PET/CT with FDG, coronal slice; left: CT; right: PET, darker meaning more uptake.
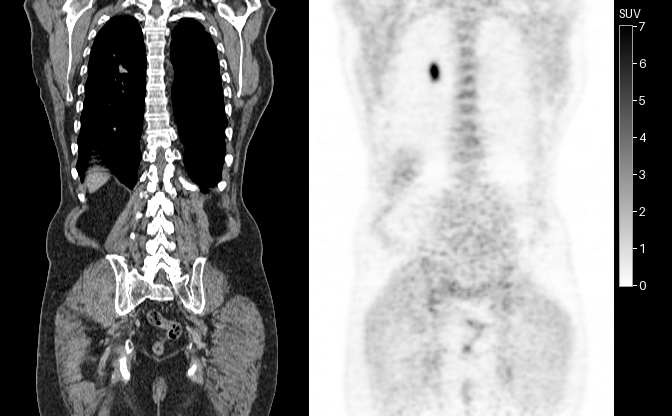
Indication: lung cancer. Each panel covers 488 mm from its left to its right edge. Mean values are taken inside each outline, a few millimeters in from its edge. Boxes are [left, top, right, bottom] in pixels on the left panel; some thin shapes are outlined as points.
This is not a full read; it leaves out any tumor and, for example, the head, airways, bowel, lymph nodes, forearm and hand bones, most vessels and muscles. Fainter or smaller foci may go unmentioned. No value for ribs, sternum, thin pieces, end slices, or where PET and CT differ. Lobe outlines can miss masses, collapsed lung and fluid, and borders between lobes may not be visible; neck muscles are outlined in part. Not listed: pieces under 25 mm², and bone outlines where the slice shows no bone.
The plane lies in the back part of the trunk.
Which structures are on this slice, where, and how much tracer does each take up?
| Structure | Location | Uptake |
|---|---|---|
| liver | [85, 169, 108, 192] | mean SUV 1.8 |
| lower lobe of the left lung | [171, 58, 226, 186] | mean SUV 0.3 |
| lower lobe of the right lung | [77, 67, 144, 188] | mean SUV 0.4 |
| upper lobe of the left lung | [171, 19, 216, 59] | mean SUV 0.4 |
| upper lobe of the right lung | [88, 17, 145, 78] | mean SUV 0.4 |
| left paraspinal muscles | [170, 191, 198, 261] | mean SUV 1.5 |
| right paraspinal muscles | [134, 251, 144, 259] and [140, 236, 146, 243] | - |
| left gluteus maximus | [208, 296, 261, 415] | mean SUV 1.1 |
| right gluteus maximus | [56, 307, 95, 415] | mean SUV 1.2 |
| left gluteus medius | [204, 264, 228, 308] | mean SUV 1.2 |
| right gluteus medius | [69, 259, 112, 314] | mean SUV 1.4 |
| left iliac bone | [189, 257, 205, 312] | mean SUV 2.1 |
| left ischium | [187, 364, 197, 376] | - |
| left pelvic bone | [188, 345, 190, 348] | - |
| right iliac bone | [106, 255, 130, 314] | mean SUV 2.1 |
| right ischium | [119, 356, 128, 379] | - |
| right pelvic bone | [126, 339, 131, 353] | - |
| sacrum | [128, 270, 172, 308] and [171, 275, 190, 308] | mean SUV 2.1 |
| left clavicle | [212, 0, 218, 3] | - |
| left scapula | outline 219,0 222,0 226,6 230,7 235,15 246,12 245,0 258,0 259,2 259,6 248,13 240,32 241,87 239,95 237,95 237,92 239,89 240,37 236,28 220,16 217,8 | mean SUV 1.3 |
| right scapula | outline 65,0 92,0 90,6 81,12 74,22 70,34 70,66 67,85 71,100 66,98 69,45 66,13 63,10 | mean SUV 1.4 |
| vertebrae (parts of 18 levels) | [146, 0, 151, 1] and [159, 0, 168, 3] and [132, 0, 150, 10] and [161, 0, 181, 12] and [145, 11, 168, 29] and [146, 32, 165, 44] and [147, 45, 163, 57] and [147, 58, 163, 72] and [146, 73, 163, 85] and [145, 86, 165, 100] and [145, 101, 167, 115] and [146, 118, 170, 132] and [147, 133, 170, 149] and [165, 148, 172, 162] and [149, 150, 155, 160] and [147, 165, 158, 190] and [163, 165, 173, 190] and [140, 182, 151, 198] and [170, 187, 175, 198] and [150, 191, 169, 213] and [145, 201, 153, 216] and [168, 202, 172, 214] and [151, 210, 169, 231] and [136, 212, 141, 216] and [147, 223, 151, 233] and [169, 223, 172, 231] and outline 159,227 169,244 168,246 165,246 159,241 156,244 155,250 152,252 150,240 153,240 159,233 and [130, 232, 133, 237] and outline 147,242 149,242 152,255 155,255 162,245 164,252 174,260 173,267 162,256 151,267 147,257 152,255 145,246 and [171, 244, 174, 248] and outline 146,257 146,261 151,268 159,264 160,262 163,262 171,270 174,270 177,267 176,260 178,259 179,261 177,269 174,274 169,274 167,271 165,271 163,267 159,267 156,271 150,273 146,269 142,269 | mean SUV 2.1 |
| right ribs | [124, 0, 131, 6] and [135, 13, 143, 20] and [98, 15, 108, 23] and [88, 30, 94, 38] and [83, 47, 89, 57] and [81, 66, 86, 74] and [77, 84, 83, 95] and [77, 101, 81, 111] and [75, 120, 80, 130] and [71, 142, 76, 153] and [143, 152, 147, 160] and [71, 169, 76, 177] and [140, 172, 145, 181] and [79, 193, 83, 201] | - |
| left ribs | [169, 11, 203, 20] and [209, 26, 216, 35] and [166, 28, 168, 33] and [218, 43, 223, 51] and [220, 60, 225, 68] and [222, 73, 228, 81] and [224, 88, 230, 96] and [225, 105, 230, 115] and [225, 127, 231, 140] and [170, 129, 175, 140] and [174, 150, 179, 158] and [225, 154, 231, 166] and [180, 178, 197, 190] and [218, 182, 224, 190] | - |
There is a focus of increased uptake in the right lung field, in or next to the lower lobe of the right lung (peak above the display maximum of SUV 7), at [120, 64, 130, 80].